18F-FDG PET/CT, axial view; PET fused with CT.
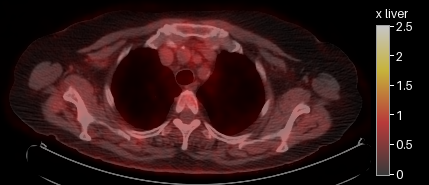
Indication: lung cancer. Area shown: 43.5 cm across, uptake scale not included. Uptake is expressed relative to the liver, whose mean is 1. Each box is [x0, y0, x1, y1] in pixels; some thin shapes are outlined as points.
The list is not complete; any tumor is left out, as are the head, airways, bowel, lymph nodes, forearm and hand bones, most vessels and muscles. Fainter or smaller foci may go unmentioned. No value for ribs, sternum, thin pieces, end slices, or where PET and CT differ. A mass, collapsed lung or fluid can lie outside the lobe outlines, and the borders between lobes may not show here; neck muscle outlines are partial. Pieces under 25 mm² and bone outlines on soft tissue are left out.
Chest.
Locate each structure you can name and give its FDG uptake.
[{"structure": "upper lobe of the left lung", "location": "[197, 52, 262, 133]", "uptake": "about 0.2 x liver"}, {"structure": "upper lobe of the right lung", "location": "[112, 48, 179, 128]", "uptake": "about 0.2 x liver"}, {"structure": "left paraspinal muscles", "location": "[190, 130, 211, 149]", "uptake": "about 0.3 x liver"}, {"structure": "right paraspinal muscles", "location": "[158, 128, 181, 147]", "uptake": "about 0.3 x liver"}, {"structure": "left clavicle", "location": "[212, 42, 218, 48]"}, {"structure": "right clavicle", "location": "[165, 36, 176, 46]"}, {"structure": "left scapula", "location": "outline 302,101 310,109 295,118 293,133 285,150 278,150 282,142 279,136 240,145 244,140 256,139 282,127 295,106", "uptake": "about 0.4 x liver"}, {"structure": "right scapula", "location": "outline 69,86 76,89 95,116 129,137 116,134 106,125 91,121 86,127 89,139 81,138 77,107 63,98 63,93", "uptake": "about 0.5 x liver"}, {"structure": "sternum", "location": "[169, 24, 218, 37]"}, {"structure": "vertebrae (parts of two levels)", "location": "[176, 92, 197, 113] and outline 174,120 180,121 185,125 197,120 199,122 189,133 184,149 182,148 183,134 175,125 and [162, 128, 168, 134] and [203, 130, 210, 137]", "uptake": "about 0.7 x liver"}, {"structure": "right ribs", "location": "[146, 37, 155, 49] and [117, 46, 129, 63] and [106, 88, 114, 107] and outline 167,121 169,121 163,129 152,136 137,137 130,132 146,132 157,128"}, {"structure": "left ribs", "location": "[230, 40, 241, 53] and [256, 61, 265, 80] and [261, 101, 268, 115] and outline 204,122 219,134 228,137 245,136 234,143 226,142 213,136 206,128"}]